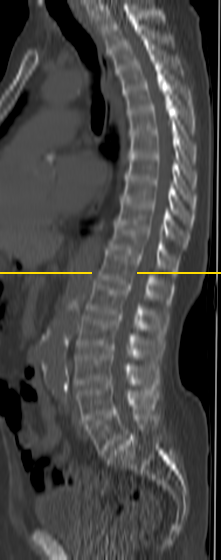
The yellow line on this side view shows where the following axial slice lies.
The slice is at T12.
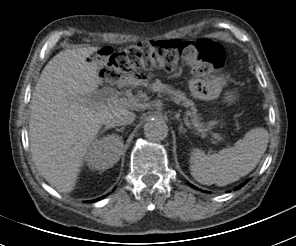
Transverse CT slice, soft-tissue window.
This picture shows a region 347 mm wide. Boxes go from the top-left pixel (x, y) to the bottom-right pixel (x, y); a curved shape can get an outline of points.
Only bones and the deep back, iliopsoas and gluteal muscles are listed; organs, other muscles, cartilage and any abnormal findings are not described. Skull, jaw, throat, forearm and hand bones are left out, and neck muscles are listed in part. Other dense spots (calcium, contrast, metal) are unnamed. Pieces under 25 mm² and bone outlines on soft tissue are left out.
[{"structure": "part of T11", "location": "(148, 205) to (153, 209)"}, {"structure": "T12 vertebra", "location": "(130, 142) to (170, 198)"}, {"structure": "left 8th rib", "location": "(257, 68) to (266, 86)"}, {"structure": "left 9th rib", "location": "(270, 107) to (274, 122)"}, {"structure": "left 10th rib", "location": "(260, 156) to (271, 172)"}, {"structure": "left 11th rib", "location": "(213, 193) to (232, 201)"}, {"structure": "left 12th rib", "location": "(171, 173) to (175, 179)"}, {"structure": "right 8th rib", "location": "(25, 85) to (29, 102)"}, {"structure": "right 9th rib", "location": "(22, 130) to (27, 147)"}, {"structure": "right 10th rib", "location": "(42, 183) to (58, 197)"}, {"structure": "right 11th rib", "location": "(93, 199) to (108, 206)"}, {"structure": "left deep back muscles", "location": "(158, 192) to (209, 218)"}, {"structure": "right deep back muscles", "location": "(97, 195) to (145, 222)"}]